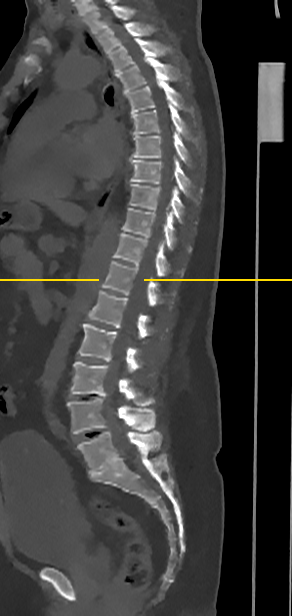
The yellow line on this side view shows where the following axial slice lies.
The line runs through the body of T12.
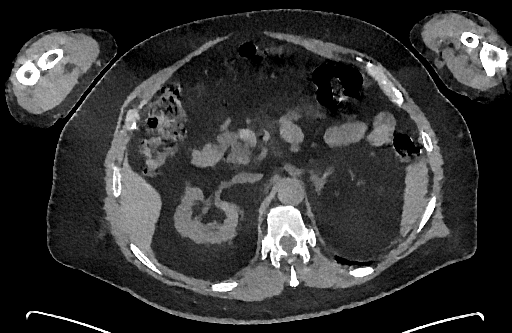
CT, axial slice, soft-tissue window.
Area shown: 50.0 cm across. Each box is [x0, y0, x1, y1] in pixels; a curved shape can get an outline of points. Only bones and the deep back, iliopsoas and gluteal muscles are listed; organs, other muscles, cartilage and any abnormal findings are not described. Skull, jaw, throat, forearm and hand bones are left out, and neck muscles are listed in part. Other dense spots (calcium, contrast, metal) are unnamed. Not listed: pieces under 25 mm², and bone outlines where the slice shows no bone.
Labeled structures:
- Part of T11: [290, 273, 297, 284]
- T12 vertebra: [267, 205, 309, 266]
- Left 8th rib: [394, 90, 402, 104]
- Left 9th rib: [423, 133, 431, 152]
- Left 10th rib: [417, 199, 434, 232]
- Left 11th rib: [349, 268, 372, 276]
- Left 12th rib: [307, 231, 314, 245]
- Right 9th rib: [114, 168, 120, 196]
- Right 10th rib: [132, 245, 162, 275]
- Right 11th rib: [213, 282, 237, 290]
- Right 12th rib: [262, 244, 268, 257]
- Left deep back muscles: [298, 259, 347, 286]
- Right deep back muscles: [240, 267, 287, 298]